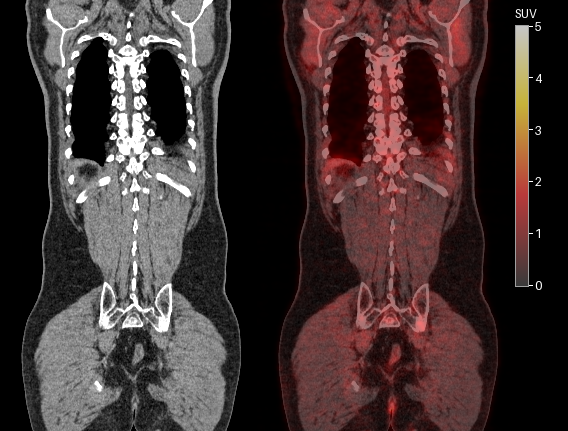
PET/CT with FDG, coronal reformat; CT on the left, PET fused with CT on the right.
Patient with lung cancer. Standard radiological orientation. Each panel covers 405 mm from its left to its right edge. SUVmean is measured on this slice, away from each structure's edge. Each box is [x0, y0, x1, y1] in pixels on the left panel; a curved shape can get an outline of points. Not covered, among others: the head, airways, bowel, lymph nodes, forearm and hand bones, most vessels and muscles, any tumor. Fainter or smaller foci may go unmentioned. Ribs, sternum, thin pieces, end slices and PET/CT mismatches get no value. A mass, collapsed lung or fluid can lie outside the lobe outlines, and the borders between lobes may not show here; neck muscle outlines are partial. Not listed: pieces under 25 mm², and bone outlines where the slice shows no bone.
The plane lies in the back part of the trunk.
[{"structure": "liver", "location": "[76, 159, 88, 165]"}, {"structure": "left lower lobe", "location": "[146, 48, 186, 145]", "uptake": "SUVmean 0.4"}, {"structure": "right lower lobe", "location": "[70, 63, 110, 162]", "uptake": "SUVmean 0.4"}, {"structure": "right upper lobe", "location": "[76, 36, 108, 72]", "uptake": "SUVmean 0.3"}, {"structure": "left deep back muscles", "location": "[138, 196, 181, 304] and [131, 8, 148, 42] and [142, 180, 159, 193]", "uptake": "SUVmean 0.6"}, {"structure": "right deep back muscles", "location": "[86, 181, 132, 306] and [109, 10, 125, 45] and [112, 166, 116, 170]", "uptake": "SUVmean 0.6"}, {"structure": "left gluteus maximus", "location": "[166, 295, 222, 430]", "uptake": "SUVmean 0.6"}, {"structure": "right gluteus maximus", "location": "[38, 288, 110, 430]", "uptake": "SUVmean 0.6"}, {"structure": "left ilium", "location": "[154, 282, 171, 330]", "uptake": "SUVmean 0.8"}, {"structure": "right ilium", "location": "[99, 282, 114, 322]", "uptake": "SUVmean 0.7"}, {"structure": "right ischium", "location": "[95, 380, 101, 392]"}, {"structure": "sacrum", "location": "outline 131,293 137,298 137,304 140,307 153,307 153,313 159,316 161,331 158,331 138,310 130,297 and outline 130,303 132,303 131,306 123,312 111,326 104,327 107,316 116,307 123,309 and [123, 313, 141, 326]", "uptake": "SUVmean 0.8"}, {"structure": "left scapula", "location": "outline 204,0 211,0 192,26 194,65 192,62 190,29 174,17 173,12 177,14 182,22 191,22 200,12"}, {"structure": "right scapula", "location": "outline 47,9 50,11 51,17 63,28 72,28 80,19 84,19 83,22 80,22 75,27 64,31 61,43 61,52 64,59 63,65 60,54 61,30 58,25 49,20 46,12"}, {"structure": "vertebrae (parts of 17 levels)", "location": "[129, 13, 132, 15] and [127, 21, 129, 27] and [126, 33, 130, 40] and [109, 36, 116, 45] and [138, 36, 145, 45] and [118, 44, 137, 54] and [112, 54, 141, 67] and [114, 66, 122, 77] and [130, 66, 139, 75] and [133, 79, 139, 92] and [117, 80, 122, 92] and [117, 96, 123, 108] and [134, 97, 140, 107] and [133, 113, 143, 133] and [117, 114, 126, 133] and [117, 130, 145, 154] and [124, 153, 148, 173] and [116, 155, 125, 161] and [142, 170, 151, 178] and [119, 172, 125, 180] and [129, 178, 143, 191] and [143, 187, 148, 194] and [121, 188, 125, 195] and [159, 195, 161, 199] and [132, 198, 137, 210] and [133, 219, 137, 231] and [132, 241, 136, 255] and [133, 261, 136, 274] and [132, 278, 134, 289]", "uptake": "SUVmean 1.2"}, {"structure": "right ribs", "location": "[100, 33, 110, 40] and [77, 35, 89, 43] and [108, 49, 113, 57] and [71, 51, 78, 58] and [109, 64, 114, 73] and [67, 67, 73, 77] and [112, 81, 116, 88] and [66, 85, 71, 95] and [112, 96, 117, 105] and [66, 104, 70, 114] and [111, 113, 116, 121] and [65, 125, 69, 135] and [110, 133, 115, 138] and [65, 148, 69, 157] and [107, 154, 113, 160] and [68, 176, 72, 184] and [102, 176, 109, 184] and [76, 193, 84, 203]"}, {"structure": "left ribs", "location": "[146, 35, 159, 42] and [168, 39, 179, 47] and [142, 50, 148, 56] and [179, 54, 186, 62] and [140, 64, 145, 72] and [182, 69, 188, 78] and [139, 79, 144, 88] and [185, 86, 190, 95] and [140, 95, 145, 105] and [187, 103, 191, 113] and [143, 113, 148, 120] and [189, 119, 193, 130] and [146, 129, 153, 135] and [189, 138, 195, 148] and [152, 147, 160, 154] and [190, 162, 195, 171] and [156, 173, 167, 182] and [177, 187, 190, 197]"}]